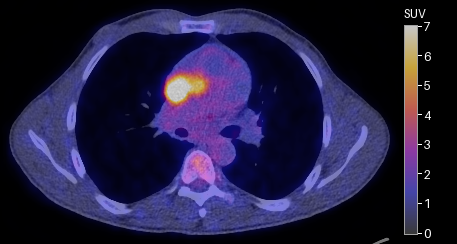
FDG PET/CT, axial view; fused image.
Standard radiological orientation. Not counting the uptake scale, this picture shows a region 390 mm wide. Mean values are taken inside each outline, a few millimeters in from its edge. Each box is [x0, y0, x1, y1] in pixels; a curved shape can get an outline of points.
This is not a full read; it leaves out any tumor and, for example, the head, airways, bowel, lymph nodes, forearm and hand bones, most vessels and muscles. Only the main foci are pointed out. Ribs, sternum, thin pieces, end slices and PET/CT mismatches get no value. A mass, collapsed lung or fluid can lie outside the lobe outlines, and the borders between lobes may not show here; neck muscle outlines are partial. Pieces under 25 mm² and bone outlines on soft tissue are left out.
Chest.
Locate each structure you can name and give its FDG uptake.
Structures:
- Left lower lobe: [223, 139, 313, 198]; SUVmean about 0.6
- Right lower lobe: [95, 138, 191, 201]; SUVmean about 0.5
- Left upper lobe: [218, 33, 322, 163]; SUVmean about 0.5
- Right upper lobe: [75, 33, 207, 181]; SUVmean about 0.4
- Aorta: [192, 50, 227, 84] and [212, 142, 236, 164]; SUVmean about 1.8
- Pulmonary artery: [212, 62, 251, 108] and [169, 105, 200, 123] and [248, 129, 259, 141]; SUVmean about 1.8
- Left deep back muscles: [208, 199, 247, 221]; SUVmean about 0.9
- Right deep back muscles: [151, 199, 196, 223]; SUVmean about 0.9
- Left scapula: outline 364,126 367,133 363,144 334,178 319,186 322,180 334,173 345,162
- Right scapula: outline 30,131 45,143 53,160 73,176 76,182 71,181 54,166 47,155 33,142 29,134
- Sternum: [179, 20, 213, 32]
- Vertebrae (parts of two levels): [182, 151, 214, 183] and [178, 187, 234, 205] and [199, 209, 205, 216]; SUVmean about 2.9
- Right ribs: [83, 47, 107, 80] and [68, 105, 76, 129] and [72, 150, 85, 177] and [168, 180, 179, 191] and [97, 196, 130, 212]
- Left ribs: [302, 55, 321, 86] and [323, 116, 330, 146] and [303, 167, 319, 192] and [257, 198, 288, 209]
A focus of increased uptake lies in the chest, near the midline, next to the right upper lobe and the aorta, at [162, 74, 207, 110]; peak over SUV 7, where the scale ends.